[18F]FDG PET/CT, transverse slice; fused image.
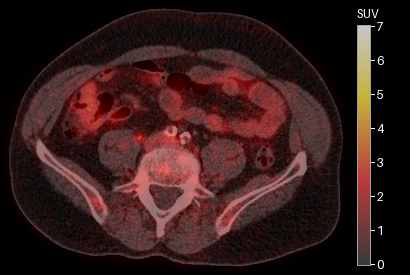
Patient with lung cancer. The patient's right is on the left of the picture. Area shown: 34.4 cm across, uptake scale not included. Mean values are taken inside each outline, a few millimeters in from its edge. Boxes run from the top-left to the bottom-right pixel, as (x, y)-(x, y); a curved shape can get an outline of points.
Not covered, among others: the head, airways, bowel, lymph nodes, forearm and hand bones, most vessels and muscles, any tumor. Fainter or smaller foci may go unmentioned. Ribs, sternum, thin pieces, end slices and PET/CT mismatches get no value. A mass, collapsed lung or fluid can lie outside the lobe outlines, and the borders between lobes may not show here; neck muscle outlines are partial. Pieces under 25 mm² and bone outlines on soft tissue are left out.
Lower abdomen, at the iliac crests.
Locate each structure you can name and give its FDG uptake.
Anatomy and uptake:
- Left common iliac artery: (180, 132)-(191, 143)
- Right common iliac artery: (163, 125)-(176, 135)
- Left common iliac vein: (162, 136)-(179, 144)
- Right common iliac vein: (143, 133)-(162, 151)
- Left deep back muscles: (169, 213)-(211, 251); SUVmean about 0.8
- Right deep back muscles: (111, 201)-(154, 246); SUVmean about 0.8
- Left gluteus medius: outline (292, 179) (299, 179) (299, 188) (284, 206) (242, 228) (234, 225) (243, 210); SUVmean about 0.5
- Right gluteus medius: outline (40, 165) (47, 165) (73, 184) (84, 196) (87, 209) (80, 211) (58, 192) (43, 177); SUVmean about 0.4
- Left psoas: (203, 139)-(242, 178); SUVmean about 1.0
- Left iliacus: (234, 176)-(268, 194)
- Right psoas: (100, 130)-(137, 169); SUVmean about 0.8
- Right iliacus: (61, 159)-(93, 180)
- Left ilium: outline (300, 150) (305, 152) (305, 171) (245, 206) (231, 221) (228, 231) (218, 237) (215, 221) (226, 207) (234, 199) (281, 178); SUVmean about 1.3
- Right ilium: outline (37, 139) (60, 164) (97, 190) (107, 207) (104, 223) (94, 217) (83, 193) (38, 157) (35, 151); SUVmean about 1.3
- Vertebra: outline (162, 147) (190, 153) (199, 165) (197, 181) (213, 197) (192, 195) (190, 203) (172, 215) (165, 222) (162, 235) (157, 235) (157, 219) (143, 205) (140, 193) (136, 189) (127, 192) (114, 189) (133, 181) (142, 159); SUVmean about 1.7